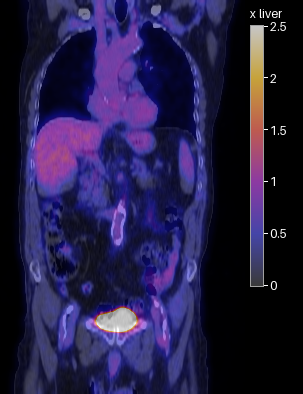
[18F]FDG PET/CT, coronal reformat; PET fused with CT.
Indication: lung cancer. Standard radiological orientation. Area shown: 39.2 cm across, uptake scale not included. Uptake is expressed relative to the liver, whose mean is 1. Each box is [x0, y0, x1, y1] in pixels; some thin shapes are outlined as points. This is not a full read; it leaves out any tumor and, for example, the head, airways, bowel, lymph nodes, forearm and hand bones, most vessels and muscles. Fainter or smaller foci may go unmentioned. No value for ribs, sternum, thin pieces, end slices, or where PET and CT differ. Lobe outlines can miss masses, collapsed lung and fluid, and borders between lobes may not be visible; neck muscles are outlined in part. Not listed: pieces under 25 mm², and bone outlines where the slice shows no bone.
The plane lies in the middle of the trunk.
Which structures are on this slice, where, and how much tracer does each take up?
On this slice:
- Bladder: [103, 310, 131, 327]; peak above the display maximum of 2.5 x liver
- Liver: [35, 116, 102, 196]; mean uptake on this slice 1.0 times the whole liver's mean
- Lower lobe of the left lung: [156, 94, 195, 133]; about 0.2 x liver
- Lower lobe of the right lung: [37, 103, 89, 130]; about 0.3 x liver
- Middle lobe of the right lung: [40, 84, 92, 108]; about 0.2 x liver
- Upper lobe of the left lung: [140, 22, 193, 108]; about 0.2 x liver
- Upper lobe of the right lung: [42, 28, 95, 90]; about 0.2 x liver
- Pancreas: [89, 178, 107, 209] and [136, 166, 160, 187] and [155, 166, 158, 168]; about 0.5 x liver
- Spleen: [178, 141, 193, 193]; about 0.6 x liver
- Stomach with its contents: [126, 131, 155, 155]; about 0.8 x liver
- Left lobe of the thyroid: [128, 0, 133, 12]
- Right lobe of the thyroid: [107, 0, 113, 12]
- Heart muscle: outline 139,97 150,97 156,103 158,112 155,124 151,124 150,127 127,127 124,124 123,116 131,125 145,125 153,115 151,106 139,99
- Left atrium: [125, 97, 135, 112]
- Right atrium: [87, 91, 119, 124]; about 0.8 x liver
- Left ventricle: [122, 100, 152, 124]; about 0.9 x liver
- Aorta: [97, 34, 142, 105] and [111, 200, 125, 243]; about 0.8 x liver
- Left external iliac or femoral artery: outline 153,297 160,300 165,310 169,340 164,340 164,316 161,310 158,309 158,306 155,305
- Right external iliac or femoral artery: outline 68,303 75,303 75,305 73,305 72,309 66,313 64,319 64,340 59,340 60,319 62,318
- Left external iliac or femoral vein: [151, 306, 161, 337]
- Right external iliac or femoral vein: [67, 306, 78, 337]
- IVC: [99, 122, 110, 130]
- Portal or splenic vein: outline 78,153 91,153 92,156 98,156 99,162 102,163 105,169 105,174 100,174 92,162 87,162 87,159 83,158 82,155 78,155 and [131, 169, 136, 174]
- Pulmonary artery: [118, 63, 134, 80]; about 0.7 x liver
- Left iliopsoas muscle: [168, 275, 188, 327]; about 0.5 x liver
- Right iliopsoas muscle: [39, 281, 62, 327]; about 0.3 x liver
- Left pubis: [116, 322, 146, 346]; about 1.1 x liver
- Left iliac bone: [187, 260, 196, 280]
- Right pubis: [87, 322, 114, 343]; about 0.9 x liver
- Right iliac bone: [29, 260, 39, 280]
- Left clavicle: [151, 6, 160, 15]
- Right clavicle: [79, 9, 88, 18]
- Right ribs: [79, 28, 90, 30] and [42, 69, 44, 77] and [37, 84, 40, 93] and [35, 100, 38, 108] and [34, 116, 38, 127] and [31, 138, 33, 149] and [31, 159, 33, 168]
- Left ribs: [153, 22, 166, 30] and [191, 69, 195, 74] and [194, 81, 198, 87] and [194, 97, 198, 105] and [194, 113, 198, 121] and [197, 131, 200, 143] and [199, 156, 202, 168] and [198, 181, 201, 190]